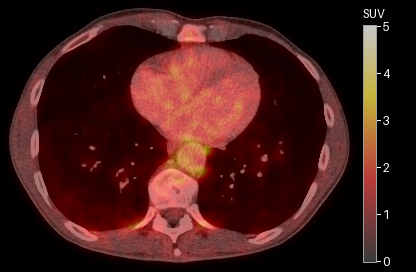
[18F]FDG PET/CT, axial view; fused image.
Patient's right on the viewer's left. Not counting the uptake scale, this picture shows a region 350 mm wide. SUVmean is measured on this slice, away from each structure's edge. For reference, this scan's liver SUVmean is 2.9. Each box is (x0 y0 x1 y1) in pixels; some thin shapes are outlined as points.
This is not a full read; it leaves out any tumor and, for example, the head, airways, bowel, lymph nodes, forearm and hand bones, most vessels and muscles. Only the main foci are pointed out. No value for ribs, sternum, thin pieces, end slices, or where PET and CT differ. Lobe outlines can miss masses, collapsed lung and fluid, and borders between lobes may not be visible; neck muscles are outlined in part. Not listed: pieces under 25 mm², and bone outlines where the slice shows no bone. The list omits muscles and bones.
Thoracic level.
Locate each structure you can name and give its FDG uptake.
| Structure | Location | Uptake |
|---|---|---|
| left lower lobe | (198 118 325 233) | SUVmean 0.7, well below the liver |
| right lower lobe | (38 103 166 230) | SUVmean 0.7, well below the liver |
| right middle lobe | (38 26 179 114) | SUVmean 0.4, well below the liver |
| left upper lobe | (217 35 323 136) | SUVmean 0.4, well below the liver |
| myocardium | outline 238,60 248,61 259,71 263,83 262,107 253,124 243,133 233,139 220,139 217,135 236,126 252,107 255,97 252,77 240,70 225,84 197,97 191,104 189,95 204,80 | SUVmean 1.4, below the liver |
| left atrium | (169 108 217 139) | SUVmean 1.9, below the liver |
| right atrium | (129 63 186 128) | SUVmean 1.8, below the liver |
| left ventricle | (192 71 254 133) | SUVmean 1.8, below the liver |
| right ventricle | (163 46 237 96) | SUVmean 1.8, below the liver |
| aorta | (177 143 206 170) | SUVmean 2.3, below the liver |